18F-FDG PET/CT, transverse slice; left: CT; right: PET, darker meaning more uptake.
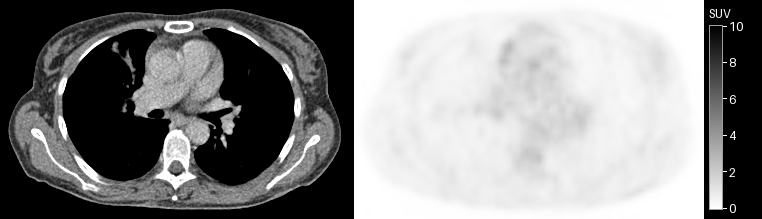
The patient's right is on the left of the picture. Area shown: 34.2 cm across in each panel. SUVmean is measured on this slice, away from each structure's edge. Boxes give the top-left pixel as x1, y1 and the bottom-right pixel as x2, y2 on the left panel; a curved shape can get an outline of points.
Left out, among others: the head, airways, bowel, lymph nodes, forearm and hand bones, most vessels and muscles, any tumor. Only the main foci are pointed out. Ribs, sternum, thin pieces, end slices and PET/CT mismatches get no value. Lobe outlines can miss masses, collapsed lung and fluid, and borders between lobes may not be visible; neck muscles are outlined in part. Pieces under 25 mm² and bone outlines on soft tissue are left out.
Thoracic level.
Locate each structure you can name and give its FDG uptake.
Lower lobe of the left lung, x1=195 y1=126 x2=285 y2=185, mean SUV 0.7. Lower lobe of the right lung, x1=78 y1=118 x2=168 y2=180, mean SUV 0.6. Upper lobe of the left lung x1=204 y1=29 x2=293 y2=140: mean SUV 0.4. Upper lobe of the right lung x1=63 y1=30 x2=154 y2=148: mean SUV 0.6. Aorta x1=149 y1=52 x2=179 y2=80 and x1=186 y1=119 x2=209 y2=145: mean SUV 1.6. Pulmonary artery outline 189,43 203,44 208,50 205,69 192,79 174,102 163,108 140,111 138,99 181,77 180,53 and x1=224 y1=119 x2=234 y2=131: mean SUV 1.5. Left paraspinal muscles x1=180 y1=183 x2=208 y2=199: mean SUV 0.7. Right paraspinal muscles, x1=141 y1=181 x2=171 y2=197, mean SUV 0.8. The left scapula is at x1=268 y1=135 x2=319 y2=186. Right scapula at outline 34,128 42,133 52,157 60,165 94,187 84,188 74,175 55,163 47,152 44,143 31,132. Sternum at x1=165 y1=21 x2=193 y2=32. Vertebra x1=153 y1=130 x2=196 y2=188: mean SUV 1.8. Right ribs at x1=80 y1=38 x2=106 y2=60 and x1=58 y1=78 x2=66 y2=94 and x1=60 y1=116 x2=66 y2=138 and x1=75 y1=156 x2=103 y2=183. Left ribs: x1=229 y1=27 x2=257 y2=45 and x1=283 y1=64 x2=291 y2=80 and x1=295 y1=99 x2=299 y2=115 and x1=280 y1=136 x2=293 y2=162.